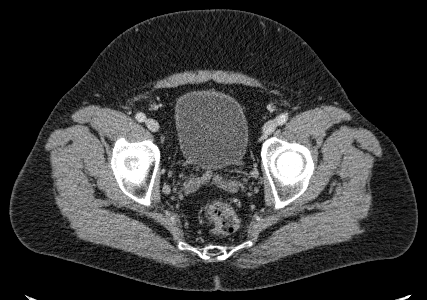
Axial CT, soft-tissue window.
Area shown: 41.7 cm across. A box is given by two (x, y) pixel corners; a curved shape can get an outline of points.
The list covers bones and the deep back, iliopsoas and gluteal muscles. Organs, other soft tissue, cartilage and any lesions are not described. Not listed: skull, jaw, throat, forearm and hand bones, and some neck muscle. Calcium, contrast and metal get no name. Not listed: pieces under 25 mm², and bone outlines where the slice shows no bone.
Pelvic level.
| Structure | Location |
|---|---|
| left ilium and acetabulum | (260, 136)-(313, 208) |
| right ilium and acetabulum | (111, 138)-(159, 205) |
| sacrum | (179, 241)-(250, 259) |
| left femur | (275, 151)-(302, 177) |
| left gluteus maximus | (243, 204)-(366, 263) |
| right gluteus maximus | (62, 200)-(182, 263) |
| left gluteus medius | (317, 149)-(369, 209) |
| right gluteus medius | (51, 147)-(98, 208) |
| left gluteus minimus | outline (333, 138) (339, 138) (341, 146) (332, 174) (315, 199) (302, 202) (319, 168) (325, 146) |
| right gluteus minimus | (86, 147)-(121, 197) |
| left iliopsoas | (280, 109)-(338, 140) |
| right iliopsoas | (96, 112)-(145, 140) |